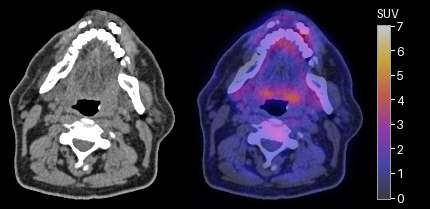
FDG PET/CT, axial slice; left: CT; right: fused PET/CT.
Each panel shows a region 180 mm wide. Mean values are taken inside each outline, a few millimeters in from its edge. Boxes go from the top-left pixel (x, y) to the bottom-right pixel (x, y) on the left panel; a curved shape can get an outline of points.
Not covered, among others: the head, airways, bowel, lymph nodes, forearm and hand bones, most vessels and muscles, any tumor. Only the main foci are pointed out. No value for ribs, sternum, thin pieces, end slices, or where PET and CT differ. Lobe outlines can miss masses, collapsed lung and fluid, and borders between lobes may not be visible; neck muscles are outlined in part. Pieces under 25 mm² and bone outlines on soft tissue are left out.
Level of the upper cervical spine.
Structures:
Cervical vertebrae (parts of two levels): (83, 118) to (93, 122) and outline (75, 121) (84, 128) (94, 128) (96, 124) (102, 129) (99, 136) (108, 141) (107, 148) (95, 148) (77, 167) (78, 157) (74, 149) (68, 143) (60, 142) (61, 135) (71, 131) (64, 124)
There is a focus of increased uptake at the level of the upper neck, near the midline, in front of the spine (peak SUV 4.2 in this picture), at (69, 86) to (115, 104). Focal uptake at the level of the upper neck, over 4 cm in front of the spine, at (84, 37) to (107, 53): peak SUV 3.7 in this picture. There is a focus of increased uptake at the level of the upper neck, over 4 cm in front of the spine (peak SUV 3.5 in this picture), at (107, 27) to (120, 42). A focus of increased uptake lies at the level of the upper neck, far left of the midline, at (123, 89) to (132, 100); peak SUV 3.0 in this picture. There is a focus of increased uptake at the level of the upper neck, right of the midline, in front of the spine (peak SUV 2.8 in this picture), at (46, 91) to (51, 94).